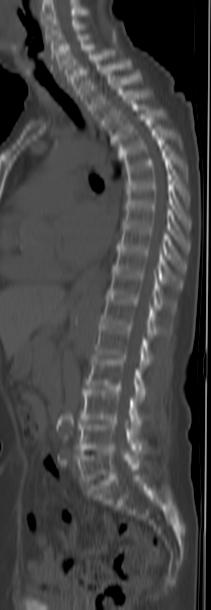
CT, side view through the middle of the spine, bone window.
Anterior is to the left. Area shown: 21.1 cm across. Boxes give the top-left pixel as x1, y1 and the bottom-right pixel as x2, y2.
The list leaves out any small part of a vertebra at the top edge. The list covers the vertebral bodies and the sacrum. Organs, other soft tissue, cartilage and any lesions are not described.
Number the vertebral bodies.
Vertebral levels from the top down:
C2: x1=40 y1=0 x2=56 y2=24 (cut by the top edge)
C3: x1=46 y1=23 x2=59 y2=35
C4: x1=52 y1=35 x2=66 y2=50
C5: x1=57 y1=50 x2=71 y2=64
C6: x1=66 y1=64 x2=82 y2=76
C7: x1=73 y1=75 x2=88 y2=90
T1: x1=84 y1=89 x2=100 y2=106
T2: x1=94 y1=103 x2=114 y2=119
T3: x1=107 y1=118 x2=128 y2=136
T4: x1=118 y1=133 x2=141 y2=154
T5: x1=124 y1=150 x2=149 y2=169
T6: x1=128 y1=165 x2=154 y2=184
T7: x1=127 y1=185 x2=155 y2=204
T8: x1=127 y1=210 x2=154 y2=229
T9: x1=121 y1=230 x2=149 y2=249
T10: x1=116 y1=255 x2=146 y2=274
T11: x1=109 y1=280 x2=140 y2=299
T12: x1=104 y1=300 x2=134 y2=324
L1: x1=97 y1=330 x2=128 y2=354
L2: x1=89 y1=360 x2=122 y2=389
L3: x1=82 y1=390 x2=117 y2=419
L4: x1=80 y1=425 x2=114 y2=449
L5: x1=80 y1=450 x2=113 y2=479
Sacrum and coccyx: x1=87 y1=475 x2=184 y2=584